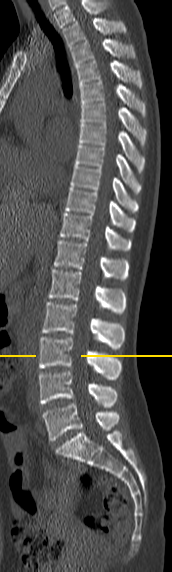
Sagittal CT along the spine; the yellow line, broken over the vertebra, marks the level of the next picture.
Level: L3.
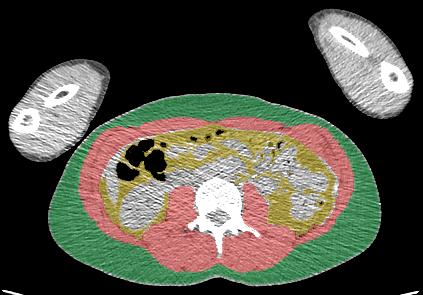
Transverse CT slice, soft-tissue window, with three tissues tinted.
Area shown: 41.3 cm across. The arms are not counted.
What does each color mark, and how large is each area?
Yellow: visceral fat, 69 cm²
Green: subcutaneous fat, 154 cm²
Red: skeletal muscle, 138 cm²